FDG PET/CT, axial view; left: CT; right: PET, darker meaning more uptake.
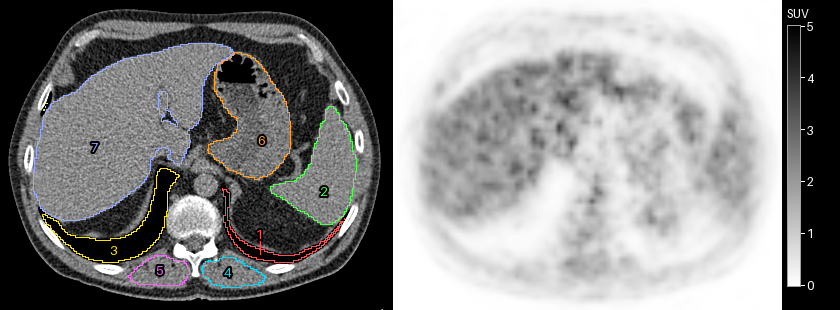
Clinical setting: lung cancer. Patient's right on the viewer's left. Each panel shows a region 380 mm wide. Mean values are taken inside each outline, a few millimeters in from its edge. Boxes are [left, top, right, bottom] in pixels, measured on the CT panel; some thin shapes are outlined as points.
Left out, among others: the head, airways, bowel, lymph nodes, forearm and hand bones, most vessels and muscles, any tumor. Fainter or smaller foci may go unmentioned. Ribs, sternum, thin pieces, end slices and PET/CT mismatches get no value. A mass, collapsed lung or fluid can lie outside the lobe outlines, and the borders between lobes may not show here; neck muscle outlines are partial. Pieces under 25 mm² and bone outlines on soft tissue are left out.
Lower chest and upper abdomen.
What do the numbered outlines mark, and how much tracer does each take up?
1: left lower lobe
2: spleen, SUVmean about 1.5, below the liver
3: right lower lobe, SUVmean about 0.2, well below the liver
4: left deep back muscles, SUVmean about 0.9
5: right deep back muscles, SUVmean about 0.9
6: stomach, SUVmean about 1.2, below the liver
7: liver, SUVmean about 2.0
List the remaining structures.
Aorta: [194, 174, 218, 196]; SUVmean about 1.6, below the liver
Inferior vena cava: [156, 148, 169, 156]
Portal and splenic vein: [159, 92, 166, 114] and [294, 155, 299, 165]
Vertebrae (parts of two levels): [179, 197, 213, 213] and [205, 240, 216, 251] and [174, 245, 184, 253] and outline 182,251 192,252 193,254 200,251 210,251 215,252 215,254 202,257 199,260 196,266 198,274 194,276 191,261 187,257 176,256 177,252
Right ribs: [37, 84, 50, 110] and [25, 146, 32, 173] and [40, 221, 64, 248] and [96, 265, 122, 273]
Left ribs: [336, 81, 349, 103] and [356, 132, 363, 153] and [339, 206, 356, 236] and [267, 265, 293, 273]